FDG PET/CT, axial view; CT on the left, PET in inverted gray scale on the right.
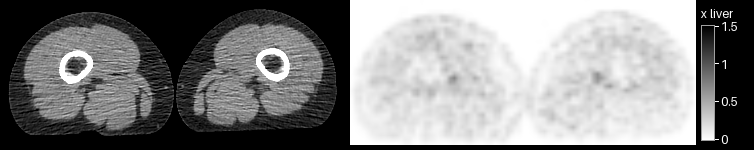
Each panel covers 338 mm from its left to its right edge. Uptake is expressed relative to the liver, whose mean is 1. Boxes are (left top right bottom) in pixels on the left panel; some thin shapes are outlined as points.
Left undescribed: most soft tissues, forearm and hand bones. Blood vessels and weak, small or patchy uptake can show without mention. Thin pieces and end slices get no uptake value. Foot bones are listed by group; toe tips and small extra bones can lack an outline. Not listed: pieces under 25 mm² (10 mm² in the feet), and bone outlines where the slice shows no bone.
Thighs.
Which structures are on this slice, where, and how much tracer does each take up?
[{"structure": "left femur", "location": "(256 48 289 81)", "uptake": "mean uptake 0.1 times the liver's"}, {"structure": "right femur", "location": "(59 50 92 84)", "uptake": "mean uptake 0.1 times the liver's"}]